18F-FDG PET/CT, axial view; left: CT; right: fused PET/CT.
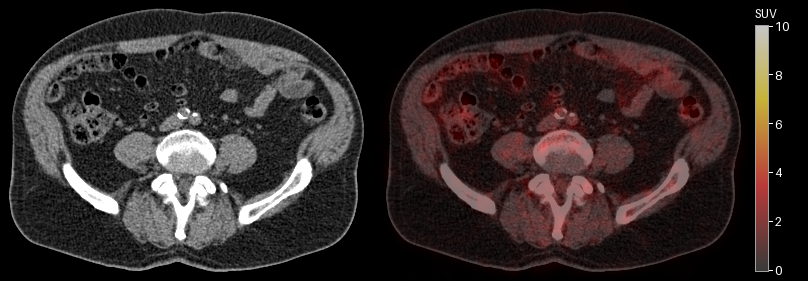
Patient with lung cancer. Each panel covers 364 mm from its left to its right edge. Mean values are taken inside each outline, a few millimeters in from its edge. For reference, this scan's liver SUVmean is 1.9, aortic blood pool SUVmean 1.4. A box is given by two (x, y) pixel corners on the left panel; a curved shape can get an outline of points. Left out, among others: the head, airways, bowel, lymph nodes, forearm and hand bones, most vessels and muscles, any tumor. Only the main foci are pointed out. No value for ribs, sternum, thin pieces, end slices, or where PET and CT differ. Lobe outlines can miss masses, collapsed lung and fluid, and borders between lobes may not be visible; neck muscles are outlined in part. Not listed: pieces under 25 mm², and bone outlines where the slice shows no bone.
Lower abdomen, at the iliac crests.
Left common iliac artery at (190, 113)-(200, 125). Right common iliac artery at (176, 107)-(189, 119). Left deep back muscles (190, 204)-(234, 245): SUVmean 0.9. The right deep back muscles are at (125, 195)-(174, 243), SUVmean 1.0. Left gluteus medius at (273, 196)-(300, 212). Left psoas (219, 135)-(254, 172): SUVmean 0.9. The right psoas is at (118, 133)-(154, 168), SUVmean 1.3. The left ilium is at outline (302, 156) (306, 156) (311, 164) (309, 182) (265, 209) (252, 222) (241, 225) (241, 207) (277, 192) (289, 180), SUVmean 1.2. Right ilium, outline (67, 161) (85, 184) (117, 203) (117, 214) (96, 208) (68, 183) (62, 171), SUVmean 0.9. Vertebrae (parts of two levels), (156, 130)-(215, 162) and (152, 173)-(171, 189) and (196, 176)-(214, 192) and (159, 181)-(175, 194) and (219, 183)-(226, 191) and (190, 184)-(206, 195) and outline (170, 195) (174, 196) (182, 207) (194, 196) (194, 206) (184, 223) (183, 239) (179, 239) (175, 234) (178, 225) (175, 206) (172, 202) (164, 202) and (198, 198)-(206, 205), SUVmean 1.9.